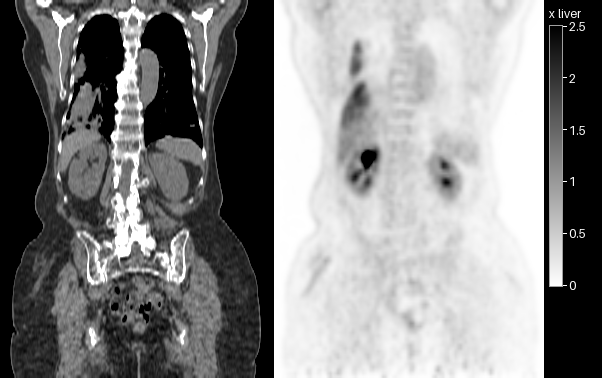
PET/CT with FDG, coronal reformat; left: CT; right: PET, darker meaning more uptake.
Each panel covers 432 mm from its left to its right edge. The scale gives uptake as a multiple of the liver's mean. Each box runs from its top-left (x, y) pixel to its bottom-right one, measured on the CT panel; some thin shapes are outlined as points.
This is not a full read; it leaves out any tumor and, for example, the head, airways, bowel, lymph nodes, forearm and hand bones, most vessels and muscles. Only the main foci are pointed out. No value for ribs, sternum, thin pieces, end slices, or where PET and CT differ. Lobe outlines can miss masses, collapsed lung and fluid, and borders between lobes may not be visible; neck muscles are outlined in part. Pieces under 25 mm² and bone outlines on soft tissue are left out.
The plane lies in the back part of the trunk.
[{"structure": "left kidney", "location": "(151, 153) to (188, 199)", "uptake": "mean uptake 1.2 times the liver's"}, {"structure": "right kidney", "location": "(68, 144) to (106, 199)", "uptake": "mean uptake 1.4 times the liver's"}, {"structure": "liver", "location": "(60, 131) to (98, 171)", "uptake": "mean uptake on this slice 1.0 times the whole liver's mean"}, {"structure": "left lower lobe", "location": "(142, 34) to (201, 143)", "uptake": "mean uptake 0.2 times the liver's"}, {"structure": "left upper lobe", "location": "(145, 16) to (186, 46)", "uptake": "mean uptake 0.2 times the liver's"}, {"structure": "spleen", "location": "(156, 137) to (200, 165)", "uptake": "mean uptake 0.6 times the liver's"}, {"structure": "aorta", "location": "(140, 50) to (158, 105)", "uptake": "mean uptake 0.7 times the liver's"}, {"structure": "left deep back muscles", "location": "(144, 200) to (172, 233) and (136, 0) to (151, 11)", "uptake": "mean uptake 0.5 times the liver's"}, {"structure": "right deep back muscles", "location": "(113, 0) to (129, 11)", "uptake": "mean uptake 0.4 times the liver's"}, {"structure": "left gluteus maximus", "location": "(169, 259) to (218, 377)", "uptake": "mean uptake 0.3 times the liver's"}, {"structure": "right gluteus maximus", "location": "(53, 262) to (90, 377) and (92, 356) to (98, 361)", "uptake": "mean uptake 0.3 times the liver's"}, {"structure": "left gluteus medius", "location": "(186, 241) to (197, 268)", "uptake": "mean uptake 0.2 times the liver's"}, {"structure": "right gluteus medius", "location": "(71, 237) to (86, 274)", "uptake": "mean uptake 0.3 times the liver's"}, {"structure": "right psoas", "location": "(101, 166) to (111, 202)"}, {"structure": "left ilium", "location": "(169, 231) to (188, 283)", "uptake": "mean uptake 0.4 times the liver's"}, {"structure": "left ischium", "location": "(178, 331) to (185, 343)"}, {"structure": "right ilium", "location": "(77, 231) to (104, 283)", "uptake": "mean uptake 0.5 times the liver's"}, {"structure": "right ischium", "location": "(89, 328) to (99, 346)"}, {"structure": "sacrum", "location": "(102, 244) to (168, 280) and (141, 244) to (152, 255) and (104, 244) to (111, 249) and (98, 247) to (102, 252)", "uptake": "mean uptake 0.5 times the liver's"}, {"structure": "left scapula", "location": "outline (206, 9) (212, 9) (212, 15) (211, 15) (210, 16) (210, 18) (208, 19) (207, 24) (205, 28) (205, 36) (206, 37) (206, 43) (207, 44) (207, 49) (206, 50) (205, 61) (204, 62) (204, 86) (203, 87) (203, 90) (200, 90) (200, 84) (202, 83) (202, 81) (203, 80) (203, 75) (202, 74) (202, 66) (203, 65) (203, 62) (204, 61) (204, 59) (205, 58) (205, 37) (204, 36) (204, 28) (203, 27) (202, 22) (201, 21) (198, 21) (198, 19) (197, 18) (194, 18) (194, 16) (193, 15) (193, 12) (195, 12) (195, 15) (196, 16) (201, 16) (202, 15) (202, 12) (205, 12) (206, 11) and (219, 0) to (224, 2)", "uptake": "mean uptake 0.3 times the liver's"}, {"structure": "right scapula", "location": "outline (52, 12) (57, 12) (57, 15) (61, 16) (62, 19) (70, 19) (72, 16) (72, 21) (70, 21) (69, 24) (65, 24) (62, 28) (59, 41) (61, 53) (60, 77) (63, 90) (65, 91) (64, 99) (61, 99) (60, 96) (60, 53) (58, 46) (59, 28) (54, 21) and (37, 0) to (50, 5)", "uptake": "mean uptake 0.5 times the liver's"}, {"structure": "vertebrae (parts of 17 levels)", "location": "(131, 0) to (134, 2) and (123, 6) to (143, 15) and outline (117, 12) (122, 12) (123, 16) (128, 16) (127, 24) (130, 25) (131, 28) (134, 28) (135, 25) (138, 24) (137, 16) (144, 16) (140, 22) (141, 30) (123, 30) (125, 24) (124, 19) (121, 15) (117, 15) and (123, 31) to (139, 43) and (124, 44) to (139, 55) and (125, 56) to (135, 65) and (123, 66) to (135, 77) and (120, 81) to (138, 90) and (120, 94) to (141, 105) and (118, 109) to (142, 121) and (114, 125) to (141, 136) and (112, 137) to (142, 155) and (113, 156) to (127, 174) and (130, 156) to (138, 171) and (131, 172) to (148, 193) and (114, 175) to (118, 186) and (127, 191) to (139, 221) and (111, 194) to (124, 211) and (106, 209) to (144, 236) and (114, 225) to (150, 246)", "uptake": "mean uptake 0.6 times the liver's"}, {"structure": "right ribs", "location": "(92, 9) to (115, 15) and (79, 25) to (83, 30) and (73, 37) to (77, 49) and (71, 56) to (75, 68) and (70, 75) to (73, 86) and (68, 94) to (71, 102) and (62, 116) to (65, 124) and (58, 141) to (60, 152) and (57, 172) to (59, 180)"}, {"structure": "left ribs", "location": "(147, 12) to (156, 18) and (174, 12) to (183, 21) and (185, 28) to (189, 40) and (188, 44) to (192, 52) and (191, 59) to (194, 71) and (192, 78) to (195, 90) and (194, 97) to (196, 105) and (199, 119) to (201, 130) and (202, 147) to (205, 158) and (200, 178) to (202, 183) and (190, 197) to (192, 202)"}]
Increased uptake in or close to the left kidney lies at (169, 162) to (171, 168) and (169, 178) to (175, 183); highest among them: peak uptake 2.4 times the liver's mean. On PET there is increased uptake at (79, 175) to (83, 180) and (87, 150) to (102, 168), in or next to the right kidney (brightest of these: peak above 2.5 times the liver's mean, the top of the scale).
Focal uptake in the chest, right of the midline, at (71, 84) to (92, 111): peak uptake 2.1 times the liver's mean. There is a focus of increased uptake in the chest, right of the midline (peak uptake 1.7 times the liver's mean), at (78, 56) to (86, 74). A focus of increased uptake lies in the right lung field, at (81, 44) to (85, 52); peak uptake 1.6 times the liver's mean.